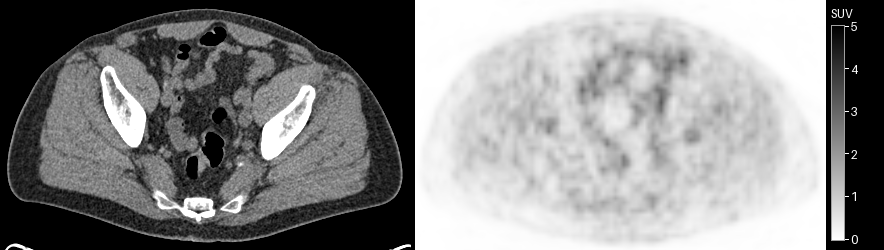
[18F]FDG PET/CT, transverse slice; CT on the left, PET in inverted gray scale on the right.
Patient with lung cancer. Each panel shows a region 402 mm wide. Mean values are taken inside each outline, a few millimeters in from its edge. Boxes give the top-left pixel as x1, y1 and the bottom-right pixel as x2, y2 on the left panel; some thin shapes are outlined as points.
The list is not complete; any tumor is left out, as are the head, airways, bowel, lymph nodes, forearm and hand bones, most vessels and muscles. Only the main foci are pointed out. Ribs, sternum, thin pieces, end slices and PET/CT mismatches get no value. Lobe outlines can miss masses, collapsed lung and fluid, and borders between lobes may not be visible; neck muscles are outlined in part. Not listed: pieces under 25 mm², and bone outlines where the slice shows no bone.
The slice passes through the pelvis.
Anatomy and uptake:
- Left iliac artery: x1=243 y1=89 x2=251 y2=105
- Right iliac artery: x1=163 y1=76 x2=170 y2=89
- Left iliac vein: x1=238 y1=106 x2=251 y2=126
- Right iliac vein: x1=160 y1=89 x2=171 y2=106
- Left gluteus maximus: x1=240 y1=166 x2=364 y2=222; SUVmean 0.7
- Right gluteus maximus: x1=41 y1=144 x2=157 y2=216; SUVmean 0.8
- Left gluteus medius: x1=274 y1=87 x2=364 y2=175; SUVmean 1.1
- Right gluteus medius: x1=46 y1=69 x2=100 y2=155 and x1=109 y1=156 x2=122 y2=162; SUVmean 0.9
- Left gluteus minimus: outline 331,86 337,87 339,92 324,125 304,145 291,149 291,144 311,120 318,95; SUVmean 1.1
- Right gluteus minimus: x1=80 y1=66 x2=120 y2=142; SUVmean 1.1
- Left iliopsoas: x1=251 y1=64 x2=319 y2=119; SUVmean 0.9
- Right iliopsoas: x1=100 y1=49 x2=156 y2=106; SUVmean 0.9
- Left ilium: x1=261 y1=84 x2=314 y2=159; SUVmean 1.4
- Right ilium: x1=101 y1=66 x2=145 y2=146; SUVmean 1.3
- Sacrum: x1=154 y1=190 x2=214 y2=220 and x1=220 y1=195 x2=244 y2=212; SUVmean 1.3